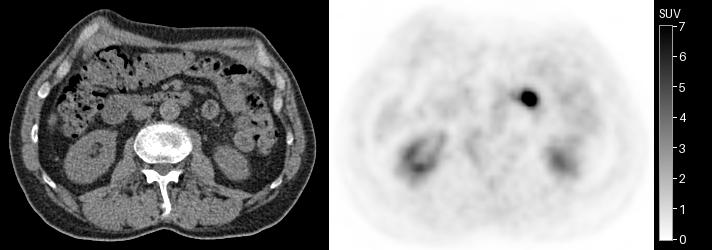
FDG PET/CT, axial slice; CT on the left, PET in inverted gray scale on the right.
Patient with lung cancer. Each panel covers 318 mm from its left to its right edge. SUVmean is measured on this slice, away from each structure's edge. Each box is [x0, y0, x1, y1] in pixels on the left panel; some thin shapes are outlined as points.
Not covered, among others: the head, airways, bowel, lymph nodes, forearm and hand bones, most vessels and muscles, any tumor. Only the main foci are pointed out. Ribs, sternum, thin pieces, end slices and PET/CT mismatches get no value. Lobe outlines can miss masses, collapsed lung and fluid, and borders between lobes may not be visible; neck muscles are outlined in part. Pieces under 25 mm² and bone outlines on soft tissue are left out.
Abdomen.
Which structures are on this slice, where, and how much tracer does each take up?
Outlined structures:
- Left kidney: [214, 145, 248, 180]; SUVmean about 3.4
- Right kidney: [65, 130, 114, 183]; SUVmean about 3.2
- Liver: [48, 115, 56, 124]
- Aorta: [160, 102, 179, 118]; SUVmean about 1.7
- Inferior vena cava: [132, 105, 153, 118]
- Left deep back muscles: [172, 184, 236, 226]; SUVmean about 0.8
- Right deep back muscles: [86, 185, 161, 228]; SUVmean about 0.8
- Left psoas: [192, 142, 213, 178]; SUVmean about 0.7
- Right psoas: [112, 142, 133, 178]; SUVmean about 0.9
- Vertebra: [134, 124, 191, 163] and outline 145,170 151,170 160,176 165,176 169,172 178,173 176,181 168,181 165,185 170,204 168,212 165,212 166,207 163,206 165,201 159,182 148,181; SUVmean about 1.8
- Right ribs: [32, 124, 37, 140] and [43, 176, 54, 186]
- Left rib: [271, 179, 281, 188]
Increased uptake in or close to the left kidney lies at [227, 156, 234, 166]; peak SUV 4.3 in this picture. On PET there is increased uptake at [77, 148, 85, 160] and [82, 162, 98, 172], in or next to the right kidney (brightest of these: peak SUV 5.2 in this picture).
Further areas of uptake in the abdomen or pelvis: [188, 89, 209, 107]; peak over SUV 7, where the scale ends.